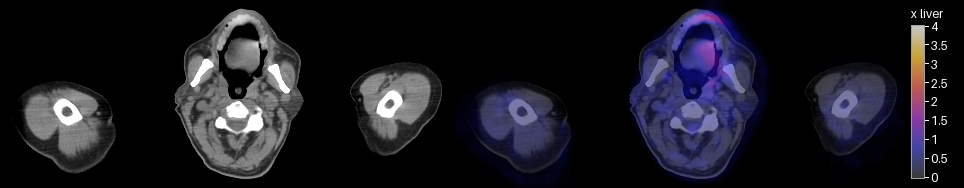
PET/CT with FDG, transverse slice; CT on the left, PET fused with CT on the right.
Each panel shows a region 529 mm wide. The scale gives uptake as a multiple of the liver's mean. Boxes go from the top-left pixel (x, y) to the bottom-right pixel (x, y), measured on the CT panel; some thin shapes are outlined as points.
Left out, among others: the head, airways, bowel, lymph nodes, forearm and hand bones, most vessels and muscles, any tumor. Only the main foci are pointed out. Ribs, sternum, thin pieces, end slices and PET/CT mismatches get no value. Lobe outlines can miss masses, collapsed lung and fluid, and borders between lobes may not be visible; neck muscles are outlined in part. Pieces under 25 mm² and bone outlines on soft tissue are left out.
Level of the upper cervical spine.
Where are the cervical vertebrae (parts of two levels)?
At (227, 102) to (247, 117) and (243, 107) to (261, 132) and (216, 118) to (224, 127) and (221, 124) to (228, 129).
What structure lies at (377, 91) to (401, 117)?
Left humerus, mean uptake 0.4 times the liver's.
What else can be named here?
Right humerus: (54, 99) to (81, 124); mean uptake 0.3 times the liver's
A focus of increased uptake lies at the level of the upper neck, over 4 cm in front of the spine, at (242, 14) to (267, 21); peak uptake 1.8 times the liver's mean. A focus of increased uptake lies at the level of the upper neck, over 4 cm in front of the spine, at (249, 45) to (261, 60); peak uptake 1.4 times the liver's mean.